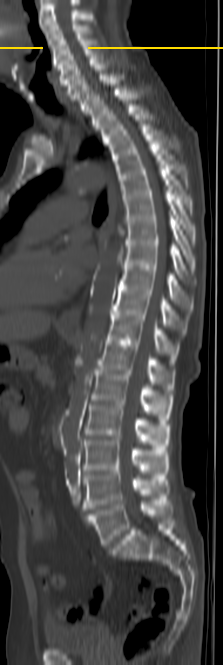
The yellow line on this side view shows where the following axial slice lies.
The slice is at C4.
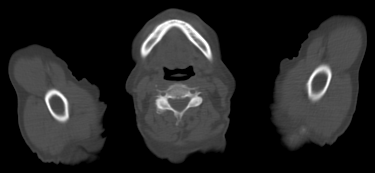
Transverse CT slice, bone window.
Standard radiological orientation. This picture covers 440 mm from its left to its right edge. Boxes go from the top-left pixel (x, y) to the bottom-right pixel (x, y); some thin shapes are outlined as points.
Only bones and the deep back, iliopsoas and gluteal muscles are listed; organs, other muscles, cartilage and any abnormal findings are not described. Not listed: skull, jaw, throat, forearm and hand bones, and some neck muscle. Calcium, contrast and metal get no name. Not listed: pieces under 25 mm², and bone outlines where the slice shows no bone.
[{"structure": "C4 vertebra", "location": "(156, 84) to (201, 124)"}, {"structure": "left humerus", "location": "(306, 64) to (331, 101)"}, {"structure": "right humerus", "location": "(45, 88) to (68, 122)"}]